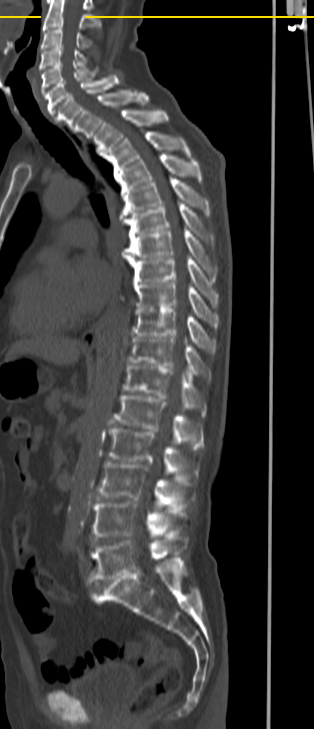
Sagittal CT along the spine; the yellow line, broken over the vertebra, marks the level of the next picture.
The line runs through the body of C2.
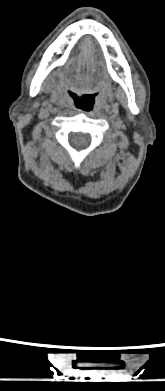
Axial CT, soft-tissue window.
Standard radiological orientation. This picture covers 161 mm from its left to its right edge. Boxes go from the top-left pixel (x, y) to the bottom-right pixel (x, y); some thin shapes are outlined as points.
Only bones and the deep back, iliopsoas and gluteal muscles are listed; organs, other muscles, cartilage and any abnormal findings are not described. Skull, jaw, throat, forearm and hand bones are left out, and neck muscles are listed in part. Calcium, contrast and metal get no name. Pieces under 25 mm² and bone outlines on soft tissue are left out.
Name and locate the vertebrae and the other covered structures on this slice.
| Structure | Location |
|---|---|
| C2 vertebra | (53, 115) to (107, 165) |